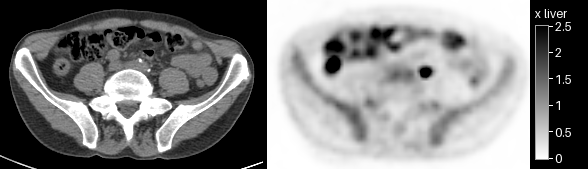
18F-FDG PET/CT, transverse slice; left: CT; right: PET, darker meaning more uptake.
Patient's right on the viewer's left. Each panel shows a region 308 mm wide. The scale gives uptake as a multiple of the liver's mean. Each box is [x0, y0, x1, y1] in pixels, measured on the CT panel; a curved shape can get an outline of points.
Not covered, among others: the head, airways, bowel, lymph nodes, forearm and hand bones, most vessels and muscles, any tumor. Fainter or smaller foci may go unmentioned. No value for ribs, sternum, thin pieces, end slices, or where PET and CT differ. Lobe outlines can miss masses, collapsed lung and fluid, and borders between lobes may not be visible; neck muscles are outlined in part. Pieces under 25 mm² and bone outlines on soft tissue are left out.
The slice passes through the pelvis.
Anatomy and uptake:
Left iliac artery: [138, 59, 151, 71]
Right iliac artery: [107, 50, 119, 60]
Left iliac vein: [124, 61, 146, 72]
Right common iliac vein: [108, 61, 119, 70]
Left paraspinal muscles: [133, 126, 154, 154]; about 0.6 x liver
Right paraspinal muscles: [99, 123, 123, 152]; about 0.5 x liver
Left gluteus medius: outline 240,84 244,86 241,93 222,115 197,135 183,141 176,140 176,135 183,126 213,107; about 0.4 x liver
Right gluteus medius: outline 18,76 24,78 47,102 72,120 78,127 79,134 73,136 52,125 31,102 20,85; about 0.5 x liver
Left psoas muscle: [158, 68, 187, 93]; about 0.4 x liver
Left iliacus muscle: outline 215,88 216,90 209,97 200,102 194,104 186,104 182,102 188,98 199,96
Right psoas muscle: [75, 64, 103, 91]; about 0.5 x liver
Right iliacus muscle: [55, 92, 76, 100]
Left iliac bone: outline 235,54 241,55 246,61 246,77 215,103 184,122 173,134 170,147 159,151 157,131 179,106 197,105 211,97 222,85; about 1.0 x liver
Right iliac bone: outline 24,48 28,50 40,80 54,96 85,106 97,131 93,148 83,143 83,134 76,122 49,101 16,66 16,54; about 1.1 x liver
Sacrum: [89, 93, 171, 130]; about 1.0 x liver
Vertebra: [107, 70, 151, 93]; about 1.3 x liver
There is also increased uptake at [58, 55, 73, 73], [103, 28, 126, 40], [58, 39, 76, 52], [184, 37, 195, 45] and [99, 46, 107, 55] (brightest of these: peak above the display maximum of 2.5 x liver), outside the named organs. Uptake is also increased at [153, 67, 164, 77] (peak above the display maximum of 2.5 x liver).